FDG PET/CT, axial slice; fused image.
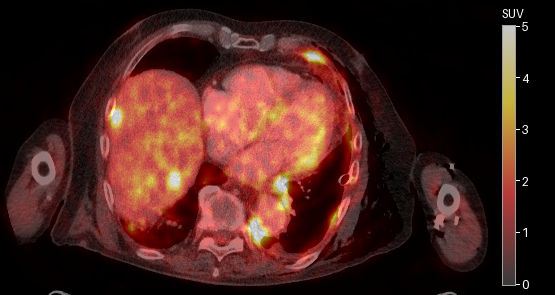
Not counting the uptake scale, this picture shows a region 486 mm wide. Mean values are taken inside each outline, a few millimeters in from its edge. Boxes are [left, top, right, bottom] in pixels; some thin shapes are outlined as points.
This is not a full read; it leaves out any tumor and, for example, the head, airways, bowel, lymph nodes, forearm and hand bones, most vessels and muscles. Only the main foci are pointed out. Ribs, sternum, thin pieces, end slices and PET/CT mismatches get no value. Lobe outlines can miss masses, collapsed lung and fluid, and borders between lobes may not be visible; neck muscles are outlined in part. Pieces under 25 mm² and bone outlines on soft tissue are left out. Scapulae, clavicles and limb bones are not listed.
Level of the lung bases and upper abdomen.
[{"structure": "liver", "location": "[111, 70, 202, 220]", "uptake": "mean SUV 2.1"}, {"structure": "lower lobe of the left lung", "location": "[280, 144, 350, 246]", "uptake": "mean SUV 0.6"}, {"structure": "lower lobe of the right lung", "location": "outline 206,164 216,167 222,178 220,183 200,187 193,226 182,240 166,248 155,248 137,242 126,231 123,223 145,229 159,223 164,210 174,207 175,215 185,219 192,202 189,190", "uptake": "mean SUV 1.1"}, {"structure": "middle lobe of the right lung", "location": "[132, 38, 216, 80]", "uptake": "mean SUV 0.3"}, {"structure": "heart muscle", "location": "outline 304,79 330,87 336,99 336,126 325,157 310,171 292,174 284,166 310,155 320,142 328,117 328,104 323,93 319,89 304,89 277,120 261,128 257,135 252,126 278,95", "uptake": "mean SUV 2.5"}, {"structure": "left atrium", "location": "[232, 141, 283, 180]", "uptake": "mean SUV 1.7"}, {"structure": "right atrium", "location": "[201, 87, 250, 160]", "uptake": "mean SUV 1.9"}, {"structure": "left ventricle", "location": "[258, 89, 327, 165]", "uptake": "mean SUV 2.1"}, {"structure": "right ventricle", "location": "[224, 64, 303, 126]", "uptake": "mean SUV 1.6"}, {"structure": "aorta", "location": "[257, 196, 285, 235]", "uptake": "mean SUV 1.9"}, {"structure": "left paraspinal muscles", "location": "[224, 255, 273, 275]", "uptake": "mean SUV 0.8"}, {"structure": "right paraspinal muscles", "location": "[172, 253, 213, 272]", "uptake": "mean SUV 0.6"}, {"structure": "sternum", "location": "[230, 34, 260, 49]"}, {"structure": "vertebrae (parts of two levels)", "location": "[200, 187, 211, 198] and [201, 204, 243, 229] and [231, 238, 242, 243] and [198, 240, 242, 260]"}, {"structure": "right ribs", "location": "[146, 41, 157, 47] and [124, 49, 146, 74] and [106, 99, 114, 117] and [101, 136, 108, 157] and [104, 183, 113, 211] and [138, 249, 163, 259]"}, {"structure": "left ribs", "location": "[343, 84, 354, 114] and [354, 133, 360, 149] and [348, 161, 357, 182] and [337, 198, 348, 225] and [288, 253, 317, 268]"}]
Focal uptake in the lower chest or upper abdomen, left of the midline, next to the aorta, at [248, 218, 266, 241]: peak above the display maximum of SUV 5. There is a focus of increased uptake in the chest, left of the midline, next to the lower lobe of the left lung and the aorta (peak above the display maximum of SUV 5), at [275, 181, 288, 209]. There is a focus of increased uptake in the lower chest or upper abdomen, left of the midline (peak above the display maximum of SUV 5), at [306, 52, 321, 60].
There is increased uptake at [169, 172, 179, 187] and [111, 109, 121, 124] (highest among them: peak above the display maximum of SUV 5).